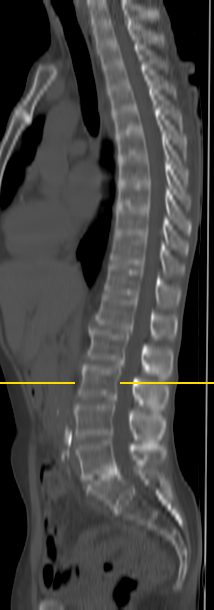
The yellow line on this side view shows where the following axial slice lies.
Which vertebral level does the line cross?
The line crosses the L3 vertebral body.
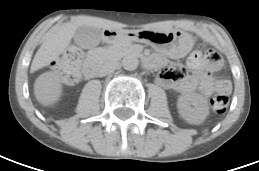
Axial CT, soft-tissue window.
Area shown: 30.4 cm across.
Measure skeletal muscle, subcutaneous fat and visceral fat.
Subcutaneous fat: 51 cm²
Skeletal muscle: 119 cm², mean density 33 HU
Visceral fat: 42 cm²